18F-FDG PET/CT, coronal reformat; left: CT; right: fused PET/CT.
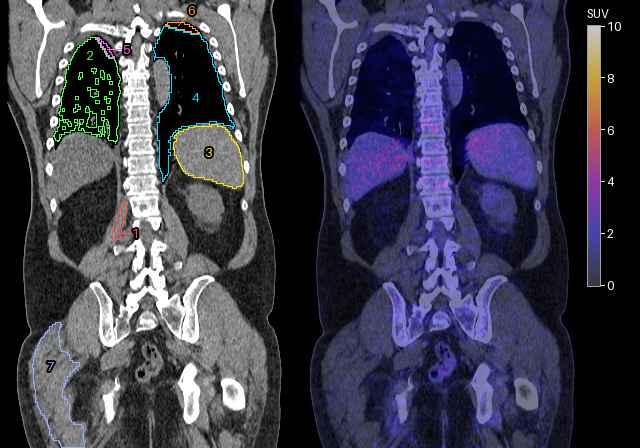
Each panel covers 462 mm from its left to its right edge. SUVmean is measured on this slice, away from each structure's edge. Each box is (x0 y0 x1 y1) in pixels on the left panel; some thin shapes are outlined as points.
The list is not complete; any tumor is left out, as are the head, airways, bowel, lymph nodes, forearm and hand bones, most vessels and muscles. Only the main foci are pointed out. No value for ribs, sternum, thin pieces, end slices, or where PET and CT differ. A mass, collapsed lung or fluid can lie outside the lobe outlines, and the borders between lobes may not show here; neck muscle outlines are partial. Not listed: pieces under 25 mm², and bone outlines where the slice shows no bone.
The plane lies in the back part of the trunk.
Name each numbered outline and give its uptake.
1: right psoas
2: right lower lobe, SUVmean 0.9
3: spleen, SUVmean 2.3
4: left lower lobe, SUVmean 0.6
5: right upper lobe
6: left upper lobe
7: right gluteus maximus, SUVmean 0.6
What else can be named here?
Left kidney: (187 184 223 222); SUVmean 1.5
Liver: (51 133 114 200); SUVmean 2.5
Aorta: (153 58 170 108); SUVmean 1.7
Left deep back muscles: (141 0 162 21); SUVmean 1.0
Right deep back muscles: (113 0 133 25) and (112 266 130 297); SUVmean 0.9
Left gluteus maximus: (251 343 264 398) and (219 433 241 447); SUVmean 0.6
Left gluteus medius: (199 285 257 380); SUVmean 0.7
Right gluteus medius: (66 287 98 344); SUVmean 0.8
Left psoas: (161 201 187 252); SUVmean 1.0
Left ilium: (181 276 213 342); SUVmean 1.7
Left hip bone: (178 364 199 423); SUVmean 1.3
Right ilium: (90 281 114 346); SUVmean 1.9
Right hip bone: outline 115,377 119,387 111,396 111,406 114,415 111,421 107,423 103,396 112,389; SUVmean 1.2
Sacrum: (157 294 184 338) and (113 302 137 342) and (136 311 156 331); SUVmean 1.8
Left femur: (221 379 243 410); SUVmean 0.4
Left scapula: outline 224,2 229,7 229,20 235,37 239,74 243,82 243,96 240,95 234,36 229,22 217,10 219,4; SUVmean 1.0
Right scapula: outline 26,0 40,0 44,16 48,21 63,22 61,27 49,29 45,36 44,48 40,54 38,67 39,96 36,95 35,91 35,77 38,52 43,40 44,28 43,24 38,20 34,7 27,3; SUVmean 0.9
Vertebrae (parts of 17 levels): (134 6 139 12) and (157 13 160 20) and (131 17 147 27) and (116 24 134 40) and (141 28 150 36) and (126 39 130 51) and (140 45 145 59) and (126 60 146 74) and (127 75 147 89) and (127 90 148 106) and (127 107 150 121) and (127 122 151 138) and (129 139 154 153) and (127 156 154 173) and (126 174 158 194) and (129 195 158 216) and (147 217 160 230) and (133 219 138 230) and (127 238 143 267) and outline 154,240 160,242 161,244 165,244 165,248 163,250 159,250 154,255 154,267 154,255 151,252 and (113 246 123 254) and outline 157,257 159,257 162,266 162,269 158,272 158,288 155,288 153,279 148,273 142,277 140,286 134,288 134,279 143,271 143,268 150,268 153,272 157,269 and (131 259 136 271) and (174 262 181 269) and outline 161,276 164,277 164,286 161,289 163,293 160,297 146,290 137,301 130,301 129,294 136,294 143,287 146,289 151,287 154,291 158,291 161,288 and (129 281 133 288); SUVmean 2.3
Right ribs: (80 22 115 35) and (63 43 72 51) and (116 43 124 50) and (119 56 125 66) and (59 60 67 68) and (122 69 126 81) and (55 77 62 85) and (124 88 125 96) and (52 96 59 106) and (51 116 56 126) and (47 139 52 147) and (124 139 126 143) and (123 159 126 164) and (47 163 51 175) and (124 184 126 188) and (51 199 54 211)
Left ribs: (168 11 183 16) and (200 24 208 33) and (153 28 159 35) and (210 37 217 46) and (146 43 151 51) and (213 52 219 59) and (145 56 148 65) and (218 66 224 74) and (223 82 229 91) and (227 103 233 113) and (235 131 241 141) and (244 161 248 171) and (242 201 247 209)